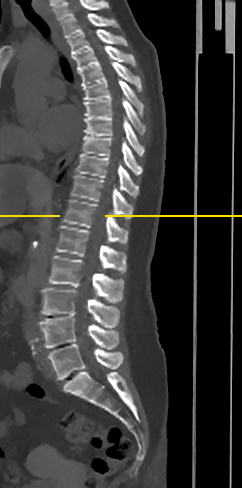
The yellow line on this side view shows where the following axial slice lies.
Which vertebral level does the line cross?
The line runs through the body of T12.
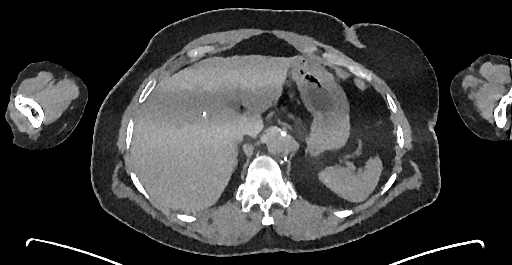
Transverse CT slice, soft-tissue window.
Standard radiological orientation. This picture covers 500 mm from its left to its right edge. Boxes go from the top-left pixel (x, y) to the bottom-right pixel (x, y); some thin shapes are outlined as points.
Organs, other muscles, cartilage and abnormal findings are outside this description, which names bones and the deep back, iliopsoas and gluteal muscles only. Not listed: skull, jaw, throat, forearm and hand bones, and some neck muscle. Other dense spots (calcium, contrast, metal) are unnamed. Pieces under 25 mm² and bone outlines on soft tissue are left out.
[{"structure": "part of T11", "location": "(260, 204) to (273, 223)"}, {"structure": "T12", "location": "(241, 157) to (290, 211)"}, {"structure": "left rib 8", "location": "(388, 95) to (396, 111)"}, {"structure": "left rib 9", "location": "(397, 127) to (402, 146)"}, {"structure": "left rib 10", "location": "(381, 175) to (394, 194)"}, {"structure": "left rib 11", "location": "(334, 210) to (350, 217)"}, {"structure": "left rib 12", "location": "(286, 183) to (296, 198)"}, {"structure": "right rib 8", "location": "(140, 81) to (154, 102)"}, {"structure": "right rib 9", "location": "(126, 121) to (133, 148)"}, {"structure": "right rib 10", "location": "(131, 174) to (148, 199)"}, {"structure": "right rib 11", "location": "(177, 215) to (196, 221)"}, {"structure": "right rib 12", "location": "(236, 185) to (245, 200)"}, {"structure": "left humerus", "location": "(494, 82) to (511, 127)"}, {"structure": "right humerus", "location": "(14, 93) to (43, 127)"}, {"structure": "left paraspinal muscles", "location": "(274, 204) to (333, 236)"}, {"structure": "right paraspinal muscles", "location": "(200, 208) to (260, 240)"}]